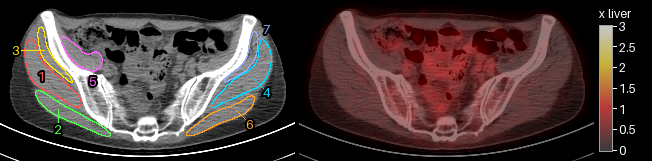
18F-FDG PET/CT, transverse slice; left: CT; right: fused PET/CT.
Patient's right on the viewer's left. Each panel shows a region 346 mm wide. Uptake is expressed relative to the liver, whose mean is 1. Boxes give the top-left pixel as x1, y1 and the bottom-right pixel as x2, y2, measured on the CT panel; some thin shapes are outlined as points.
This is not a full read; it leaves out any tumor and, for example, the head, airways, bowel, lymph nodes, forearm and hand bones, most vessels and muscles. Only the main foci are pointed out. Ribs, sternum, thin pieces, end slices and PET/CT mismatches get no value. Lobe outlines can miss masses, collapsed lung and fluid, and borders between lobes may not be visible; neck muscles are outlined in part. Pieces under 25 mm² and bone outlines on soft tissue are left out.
Pelvic level.
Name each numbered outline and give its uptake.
1: right gluteus medius, mean uptake 0.3 times the liver's
2: right gluteus maximus, mean uptake 0.3 times the liver's
3: right gluteus minimus
4: left gluteus medius, mean uptake 0.3 times the liver's
5: right iliopsoas, mean uptake 0.4 times the liver's
6: left gluteus maximus, mean uptake 0.3 times the liver's
7: left gluteus minimus
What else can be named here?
Left iliac artery: x1=188 y1=59 x2=195 y2=66
Right iliac artery: x1=103 y1=63 x2=108 y2=68
Left iliac vein: x1=186 y1=66 x2=194 y2=75
Right iliac vein: x1=104 y1=68 x2=113 y2=76
Left iliopsoas: outline 238,29 241,30 241,35 233,56 215,70 201,71 197,66 198,60 227,49; mean uptake 0.2 times the liver's
Left ilium: outline 246,15 254,17 256,21 243,61 219,82 203,111 187,123 184,105 193,84 192,80 203,73 219,69 234,57 240,45 243,19; mean uptake 0.4 times the liver's
Right ilium: outline 43,12 52,14 55,32 67,57 81,69 99,76 100,86 107,95 110,107 105,122 99,122 87,112 75,80 52,54 46,28 41,20; mean uptake 0.5 times the liver's
Sacrum: outline 103,80 111,86 117,103 123,109 126,124 135,128 142,118 150,117 155,120 159,129 169,122 170,118 165,110 174,103 182,86 191,81 182,107 186,124 178,134 162,134 154,140 135,140 130,133 111,130 107,122 115,108 111,106; mean uptake 0.4 times the liver's